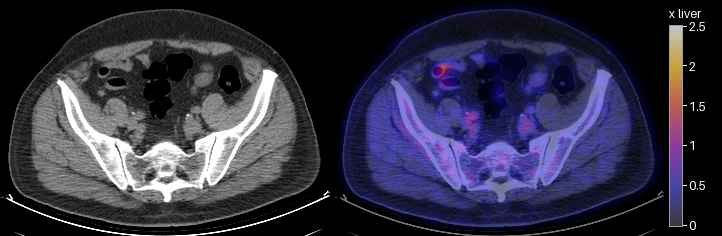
[18F]FDG PET/CT, axial slice; left: CT; right: fused PET/CT.
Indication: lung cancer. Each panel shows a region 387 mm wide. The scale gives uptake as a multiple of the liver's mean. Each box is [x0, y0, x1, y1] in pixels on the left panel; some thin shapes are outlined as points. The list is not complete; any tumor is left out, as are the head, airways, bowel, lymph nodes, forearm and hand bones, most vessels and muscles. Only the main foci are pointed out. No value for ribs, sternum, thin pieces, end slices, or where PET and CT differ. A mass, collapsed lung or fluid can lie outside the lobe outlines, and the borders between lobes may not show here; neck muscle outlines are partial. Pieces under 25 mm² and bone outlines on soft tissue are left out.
The slice passes through the pelvis.
Anatomy and uptake:
- Left iliac artery: [192, 107, 199, 113]
- Right iliac artery: [133, 112, 142, 118]
- Left iliac vein: [185, 118, 201, 132]
- Right iliac vein: [127, 118, 137, 129]
- Left deep back muscles: [175, 190, 197, 200]
- Right deep back muscles: [136, 190, 161, 202]; mean uptake 0.3 times the liver's
- Left gluteus maximus: outline 281,150 286,152 286,160 274,177 227,197 211,198 211,194 220,185; mean uptake 0.3 times the liver's
- Right gluteus maximus: outline 35,156 72,175 116,189 126,204 115,205 62,193 49,187 35,170; mean uptake 0.4 times the liver's
- Left gluteus medius: outline 280,93 288,97 292,106 294,124 291,136 251,162 233,168 232,163 236,156 274,116; mean uptake 0.3 times the liver's
- Right gluteus medius: [33, 97, 99, 173]; mean uptake 0.5 times the liver's
- Left gluteus minimus: outline 271,100 273,105 269,119 255,134 248,137 260,123
- Right gluteus minimus: outline 53,90 58,92 66,117 85,148 71,139 61,127 52,103
- Left iliopsoas: [200, 80, 260, 130]; mean uptake 0.3 times the liver's
- Right iliopsoas: [74, 89, 127, 134]; mean uptake 0.4 times the liver's
- Left ilium: outline 265,70 276,75 265,112 258,124 240,142 223,175 214,184 209,184 206,172 216,141 215,134 235,127 247,117 255,104; mean uptake 0.5 times the liver's
- Right ilium: outline 59,80 76,99 87,123 97,132 114,139 126,180 124,188 118,187 109,178 90,147 72,127 61,87 57,82; mean uptake 0.6 times the liver's
- Sacrum: [117, 135, 213, 201]; mean uptake 0.6 times the liver's